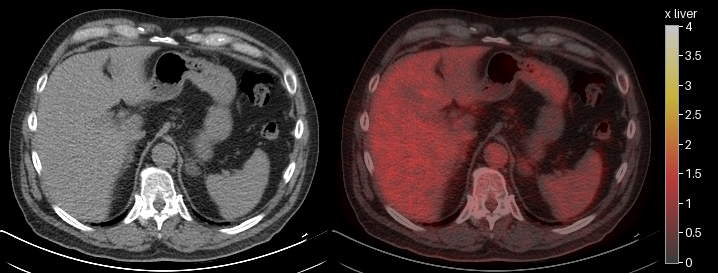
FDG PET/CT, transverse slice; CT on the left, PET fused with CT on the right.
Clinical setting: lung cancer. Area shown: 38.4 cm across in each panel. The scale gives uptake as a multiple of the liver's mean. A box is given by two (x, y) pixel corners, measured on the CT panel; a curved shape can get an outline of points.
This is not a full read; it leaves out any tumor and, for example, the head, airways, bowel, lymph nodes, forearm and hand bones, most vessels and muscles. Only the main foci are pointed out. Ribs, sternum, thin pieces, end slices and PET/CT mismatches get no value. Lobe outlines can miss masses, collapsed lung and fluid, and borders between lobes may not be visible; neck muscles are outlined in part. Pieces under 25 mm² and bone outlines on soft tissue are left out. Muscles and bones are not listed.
Abdominal level.
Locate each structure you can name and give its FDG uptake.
| Structure | Location | Uptake |
|---|---|---|
| right adrenal gland | (123, 143)-(135, 170) | - |
| liver | (36, 46)-(154, 220) | here 1.0 times the whole liver's mean |
| right lower lobe | (108, 214)-(124, 223) | - |
| spleen | (206, 148)-(269, 219) | mean uptake 0.7 times the liver's |
| stomach | (147, 52)-(236, 159) | mean uptake 0.5 times the liver's |
| aorta | (151, 143)-(174, 167) | mean uptake 0.9 times the liver's |
| inferior vena cava | (128, 130)-(145, 141) | - |
| portal and splenic vein | (108, 110)-(124, 123) | - |